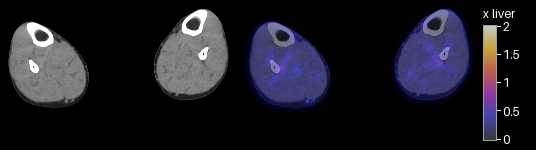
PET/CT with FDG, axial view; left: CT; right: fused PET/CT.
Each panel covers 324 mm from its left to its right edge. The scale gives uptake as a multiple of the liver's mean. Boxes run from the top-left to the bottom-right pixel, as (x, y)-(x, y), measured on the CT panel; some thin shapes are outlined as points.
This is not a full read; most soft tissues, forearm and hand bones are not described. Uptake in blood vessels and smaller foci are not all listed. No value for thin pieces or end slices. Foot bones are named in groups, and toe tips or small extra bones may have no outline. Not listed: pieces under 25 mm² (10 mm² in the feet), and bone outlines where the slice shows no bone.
Lower legs.
On this slice:
- Left fibula: (199, 47)-(207, 59)
- Right fibula: (29, 60)-(38, 72)
- Left tibia: (182, 9)-(207, 35); mean uptake 0.1 times the liver's
- Right tibia: (27, 22)-(52, 46); mean uptake 0.1 times the liver's